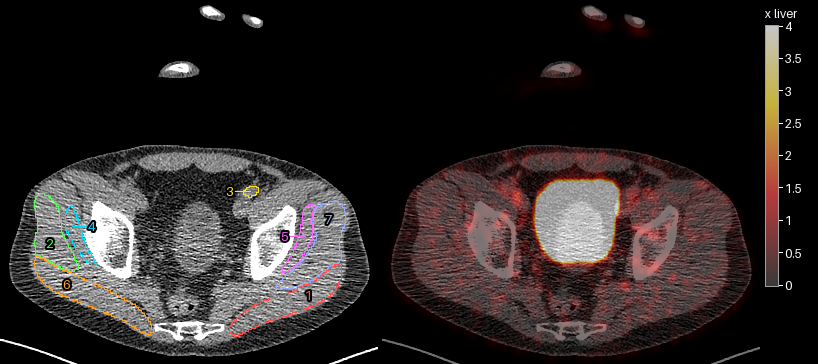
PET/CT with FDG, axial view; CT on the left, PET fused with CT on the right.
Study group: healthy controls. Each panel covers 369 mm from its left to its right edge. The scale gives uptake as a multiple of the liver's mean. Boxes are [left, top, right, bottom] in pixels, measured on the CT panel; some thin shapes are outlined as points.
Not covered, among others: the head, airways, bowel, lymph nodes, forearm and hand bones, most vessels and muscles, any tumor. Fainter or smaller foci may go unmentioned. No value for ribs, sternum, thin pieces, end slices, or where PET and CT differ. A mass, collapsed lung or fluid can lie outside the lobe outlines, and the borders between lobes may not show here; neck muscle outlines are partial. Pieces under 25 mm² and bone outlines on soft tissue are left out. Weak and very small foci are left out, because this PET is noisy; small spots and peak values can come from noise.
Pelvic level.
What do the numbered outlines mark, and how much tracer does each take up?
1: left gluteus maximus, mean uptake 0.3 times the liver's
2: right gluteus medius, mean uptake 0.3 times the liver's
3: left external iliac or femoral artery
4: right gluteus minimus, mean uptake 0.5 times the liver's
5: left gluteus minimus, mean uptake 0.3 times the liver's
6: right gluteus maximus, mean uptake 0.2 times the liver's
7: left gluteus medius, mean uptake 0.2 times the liver's
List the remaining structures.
Right external iliac or femoral artery: [119, 180, 131, 191]
Left external iliac vein: [234, 195, 250, 217]
Right external iliac or femoral vein: [129, 189, 147, 211]
Left iliopsoas: [248, 181, 308, 223]; mean uptake 0.3 times the liver's
Right iliopsoas: [82, 175, 133, 212]; mean uptake 0.3 times the liver's
Left ilium: [251, 206, 295, 280]; mean uptake 0.5 times the liver's
Right ilium and acetabulum: [85, 201, 133, 279]; mean uptake 0.3 times the liver's
Sacrum: [154, 321, 224, 340]; mean uptake 0.1 times the liver's
Further areas of uptake in the abdomen or pelvis: [151, 179, 237, 263]; peak above 4 times the liver's mean, the top of the scale.